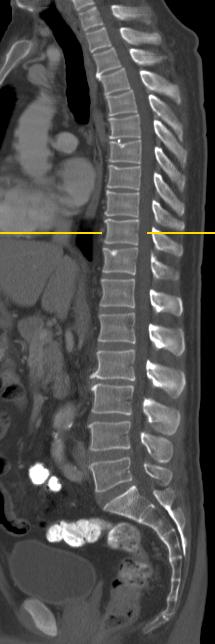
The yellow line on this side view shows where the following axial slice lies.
Level: T10.
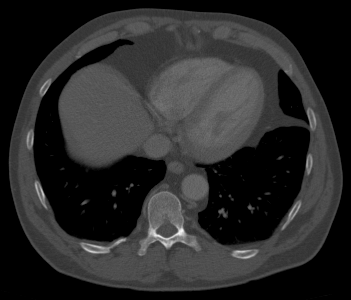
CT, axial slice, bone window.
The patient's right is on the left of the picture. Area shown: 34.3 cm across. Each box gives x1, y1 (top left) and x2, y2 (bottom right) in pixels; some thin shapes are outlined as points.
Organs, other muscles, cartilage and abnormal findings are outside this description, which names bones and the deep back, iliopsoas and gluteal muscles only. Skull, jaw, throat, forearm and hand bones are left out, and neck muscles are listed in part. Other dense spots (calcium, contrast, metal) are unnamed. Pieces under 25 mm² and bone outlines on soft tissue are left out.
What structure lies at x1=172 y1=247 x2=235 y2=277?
Left deep back muscles.
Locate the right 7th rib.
At x1=39 y1=79 x2=51 y2=95.
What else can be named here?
Left 10th rib: x1=232 y1=249 x2=257 y2=258
Right 9th rib: x1=35 y1=181 x2=46 y2=208
Left 8th rib: x1=306 y1=155 x2=311 y2=174
Right 8th rib: x1=27 y1=130 x2=32 y2=149
Right deep back muscles: x1=95 y1=246 x2=163 y2=275
Left 7th rib: x1=307 y1=107 x2=315 y2=129
Right 10th rib: x1=79 y1=243 x2=112 y2=252
Left 9th rib: x1=281 y1=201 x2=300 y2=229
T10 vertebra: x1=138 y1=192 x2=199 y2=255